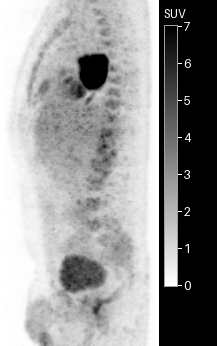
FDG PET of the trunk, maximum intensity projection, seen from the left side, shoulders to thighs, in inverted gray scale.
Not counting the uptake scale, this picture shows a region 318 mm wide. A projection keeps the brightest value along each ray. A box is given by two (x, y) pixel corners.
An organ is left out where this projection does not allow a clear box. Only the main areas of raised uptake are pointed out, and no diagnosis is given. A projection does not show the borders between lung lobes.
Heart, (28, 53)-(98, 106), peak above the display maximum of SUV 7. Liver, (30, 86)-(123, 193), around SUV 2.6 as projected. Bladder (58, 254)-(105, 297): SUV up to 6.4 here. The kidney region is at (83, 119)-(120, 193), SUV up to 6.2 here.
An area of increased uptake lies at the level of the chest, covering (75, 51)-(110, 91); peak above the display maximum of SUV 7. There is a focus of increased uptake at the level of the lower chest or upper abdomen (SUV up to 5.3 here), at (84, 96)-(92, 105).
Further increased uptake at (92, 299)-(103, 315) (SUV up to 5.8 here) lies outside the named organs, though on this projection it may overlap them.